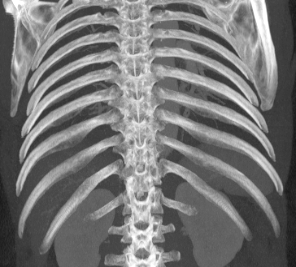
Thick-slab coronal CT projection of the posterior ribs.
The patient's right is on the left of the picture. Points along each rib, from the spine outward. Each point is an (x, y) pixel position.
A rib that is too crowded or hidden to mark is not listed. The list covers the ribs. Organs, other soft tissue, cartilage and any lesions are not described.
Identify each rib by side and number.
Right rib 2: (61, 3)
Right rib 3: (104, 4) (83, 6) (63, 13)
Left rib 3: (162, 3) (183, 1) (204, 5)
Right rib 4: (105, 19) (84, 21) (64, 31)
Left rib 4: (163, 16) (184, 16) (205, 23)
Right rib 5: (106, 37) (85, 40) (64, 51)
Left rib 5: (164, 34) (185, 35) (206, 43)
Right rib 6: (106, 56) (86, 60) (65, 70)
Left rib 6: (164, 52) (185, 54) (206, 62)
Right rib 7: (107, 73) (87, 79) (66, 89)
Left rib 7: (165, 71) (186, 76) (208, 84)
Right rib 8: (108, 95) (88, 99) (67, 111)
Left rib 8: (167, 94) (188, 100) (209, 109)
Right rib 9: (110, 118) (89, 124) (69, 137)
Left rib 9: (168, 117) (189, 126) (211, 135)
Right rib 10: (111, 141) (91, 152) (70, 165)
Left rib 10: (169, 142) (191, 153) (212, 163)
Right rib 11: (112, 168) (92, 182) (71, 205)
Left rib 11: (170, 167) (192, 179) (213, 196)
Right rib 12: (113, 204) (92, 216)
Left rib 12: (171, 203) (192, 210)